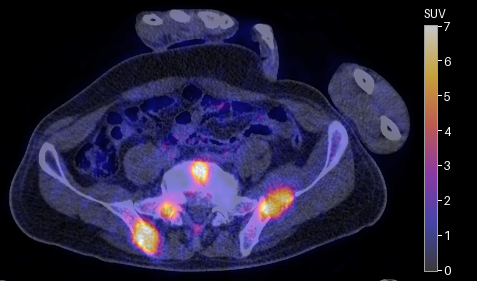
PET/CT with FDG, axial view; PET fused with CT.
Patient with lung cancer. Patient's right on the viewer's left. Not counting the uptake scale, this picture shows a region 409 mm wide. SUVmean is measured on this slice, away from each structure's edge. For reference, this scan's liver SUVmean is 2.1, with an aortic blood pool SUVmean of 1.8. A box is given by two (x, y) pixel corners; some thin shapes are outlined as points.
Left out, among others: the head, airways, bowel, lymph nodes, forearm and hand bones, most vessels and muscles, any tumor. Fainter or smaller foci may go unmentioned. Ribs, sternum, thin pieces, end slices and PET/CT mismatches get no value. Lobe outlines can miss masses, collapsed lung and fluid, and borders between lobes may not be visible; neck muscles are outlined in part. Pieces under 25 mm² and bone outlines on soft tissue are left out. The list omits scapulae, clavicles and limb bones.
Pelvic level.
The left iliac artery is at (224, 151)-(234, 161). Right iliac artery at (166, 147)-(178, 157). Left iliac vein at (201, 151)-(226, 163). Right iliac vein at (161, 155)-(174, 167). Left deep back muscles (204, 228)-(235, 257): SUVmean about 0.8. The right deep back muscles are at (158, 227)-(192, 258), SUVmean about 0.7. Right gluteus maximus: (99, 233)-(134, 252). Left gluteus medius outline (346, 153) (352, 164) (352, 184) (348, 194) (339, 203) (288, 231) (264, 237) (269, 222) (328, 178): SUVmean about 0.6. Right gluteus medius outline (39, 175) (48, 176) (78, 198) (120, 219) (128, 227) (128, 237) (113, 234) (56, 209) (42, 197): SUVmean about 0.6. The left iliacus is at outline (323, 136) (326, 141) (325, 161) (309, 180) (282, 194) (256, 190) (281, 165) (302, 164), SUVmean about 1.0. The left psoas is at (233, 141)-(269, 177), SUVmean about 0.7. Right psoas (124, 145)-(160, 181): SUVmean about 0.7. Right iliacus (84, 184)-(129, 198): SUVmean about 0.7. Left hip bone outline (332, 121) (339, 121) (346, 131) (346, 146) (339, 161) (311, 187) (290, 200) (286, 207) (270, 212) (249, 254) (241, 254) (239, 232) (249, 223) (259, 198) (285, 200) (320, 174) (326, 163): SUVmean about 1.7 away from the focus. Right hip bone, outline (46, 141) (54, 145) (63, 174) (79, 190) (102, 201) (129, 199) (132, 202) (138, 217) (151, 232) (154, 254) (146, 254) (126, 222) (108, 207) (79, 195) (42, 169) (39, 150), SUVmean about 1.2 away from the focus. The sacrum is at (133, 190)-(186, 218) and (210, 193)-(257, 218), SUVmean about 1.5 outside the focus. Vertebra, (166, 161)-(237, 194) and (172, 215)-(182, 224) and (213, 215)-(225, 224), SUVmean about 1.1 away from the focus.
There is a focus of increased uptake in the spine (peak over SUV 7, where the scale ends), at (191, 161)-(207, 182). Focal uptake at the edge of the right hip bone, at (133, 220)-(158, 251): peak over SUV 7, where the scale ends. There is a focus of increased uptake at the edge of the left hip bone (peak over SUV 7, where the scale ends), at (259, 189)-(291, 218). There is a focus of increased uptake in the sacrum (peak SUV 6.3 in this picture), at (161, 202)-(175, 216).